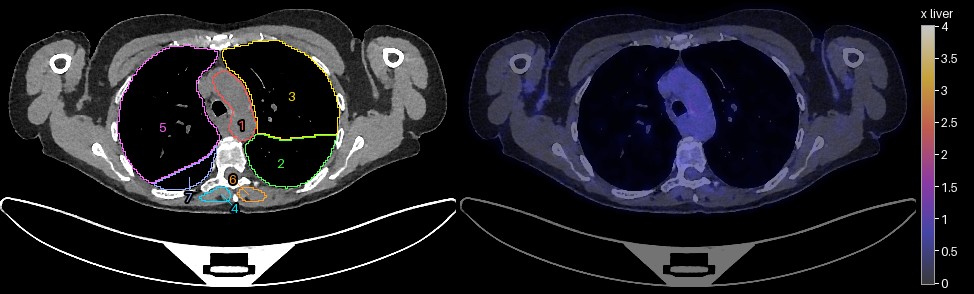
FDG PET/CT, axial slice; left: CT; right: fused PET/CT.
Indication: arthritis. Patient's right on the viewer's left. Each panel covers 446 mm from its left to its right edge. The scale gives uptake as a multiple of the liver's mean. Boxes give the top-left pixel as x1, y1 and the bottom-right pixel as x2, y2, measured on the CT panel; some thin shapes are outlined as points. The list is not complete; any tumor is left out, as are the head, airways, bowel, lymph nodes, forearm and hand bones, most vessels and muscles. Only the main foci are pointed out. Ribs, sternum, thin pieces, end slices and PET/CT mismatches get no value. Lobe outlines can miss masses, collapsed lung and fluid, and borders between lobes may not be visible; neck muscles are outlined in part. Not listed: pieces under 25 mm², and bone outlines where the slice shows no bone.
The slice passes through the chest.
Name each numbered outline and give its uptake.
1: aorta, mean uptake 0.8 times the liver's
2: left lower lobe, mean uptake 0.1 times the liver's
3: left upper lobe, mean uptake 0.1 times the liver's
4: right deep back muscles, mean uptake 0.4 times the liver's
5: right upper lobe, mean uptake 0.1 times the liver's
6: left deep back muscles, mean uptake 0.3 times the liver's
7: right lower lobe, mean uptake 0.1 times the liver's
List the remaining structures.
Left humerus: x1=383 y1=48 x2=403 y2=67; mean uptake 0.2 times the liver's
Right humerus: x1=50 y1=52 x2=70 y2=73; mean uptake 0.2 times the liver's
Left scapula: x1=331 y1=137 x2=363 y2=179
Right scapula: x1=93 y1=143 x2=128 y2=180
Sternum: x1=206 y1=35 x2=236 y2=49
Vertebra: x1=202 y1=141 x2=248 y2=191; mean uptake 0.6 times the liver's
Right ribs: x1=116 y1=76 x2=130 y2=101 and x1=111 y1=122 x2=116 y2=140 and x1=120 y1=155 x2=132 y2=175 and x1=151 y1=188 x2=195 y2=198
Left ribs: x1=259 y1=33 x2=266 y2=40 and x1=311 y1=56 x2=329 y2=74 and x1=336 y1=93 x2=343 y2=109 and x1=336 y1=129 x2=343 y2=148 and x1=297 y1=167 x2=327 y2=191